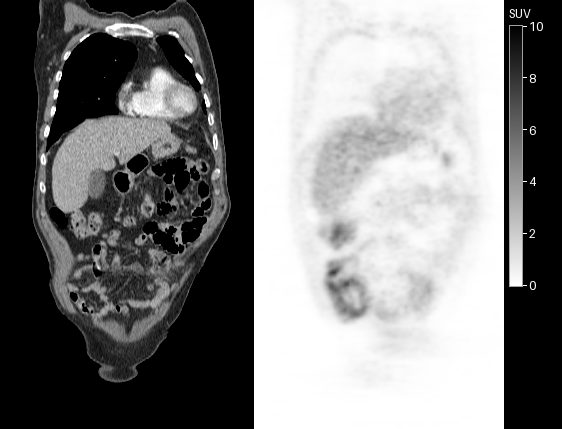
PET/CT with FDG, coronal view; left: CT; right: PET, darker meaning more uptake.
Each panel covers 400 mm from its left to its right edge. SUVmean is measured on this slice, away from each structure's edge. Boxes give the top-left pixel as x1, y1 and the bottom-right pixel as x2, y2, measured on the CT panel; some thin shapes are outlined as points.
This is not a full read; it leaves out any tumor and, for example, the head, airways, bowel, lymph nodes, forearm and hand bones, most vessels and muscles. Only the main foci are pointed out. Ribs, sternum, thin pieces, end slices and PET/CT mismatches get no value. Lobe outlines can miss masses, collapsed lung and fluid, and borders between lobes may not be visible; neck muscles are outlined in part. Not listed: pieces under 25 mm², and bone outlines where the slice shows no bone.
The plane lies in the front part of the trunk.
| Structure | Location | Uptake |
|---|---|---|
| gallbladder | x1=88 y1=170 x2=104 y2=198 | SUVmean 2.1, below the liver |
| liver | x1=52 y1=116 x2=169 y2=211 | SUVmean 2.5 |
| right lower lobe | x1=46 y1=139 x2=57 y2=147 | - |
| right middle lobe | x1=48 y1=82 x2=120 y2=140 | SUVmean 0.4, well below the liver |
| left upper lobe | outline 163,36 173,37 177,41 179,48 183,51 183,57 193,69 195,80 200,84 200,89 197,91 168,61 165,51 156,40 157,37 and x1=202 y1=103 x2=205 y2=113 | SUVmean 0.5, well below the liver |
| right upper lobe | x1=59 y1=34 x2=136 y2=89 | SUVmean 0.3, well below the liver |
| stomach | x1=114 y1=154 x2=148 y2=194 and x1=151 y1=135 x2=179 y2=158 | SUVmean 0.7, well below the liver |
| myocardium | x1=163 y1=82 x2=197 y2=117 | SUVmean 1.8, below the liver |
| right atrium | x1=115 y1=81 x2=134 y2=115 | SUVmean 1.6, below the liver |
| left ventricle | x1=176 y1=90 x2=193 y2=110 | SUVmean 1.7, below the liver |
| right ventricle | x1=134 y1=67 x2=178 y2=119 | SUVmean 1.7, below the liver |
| portal and splenic vein | x1=114 y1=152 x2=119 y2=156 | - |
| sternum | x1=113 y1=22 x2=151 y2=35 | - |
| right ribs | x1=79 y1=36 x2=87 y2=40 and x1=64 y1=52 x2=69 y2=59 and x1=55 y1=71 x2=61 y2=80 and x1=54 y1=90 x2=57 y2=98 and x1=50 y1=107 x2=54 y2=115 and x1=45 y1=126 x2=48 y2=136 and x1=41 y1=155 x2=45 y2=164 and x1=40 y1=184 x2=45 y2=192 | - |
| left ribs | x1=168 y1=32 x2=178 y2=36 and x1=184 y1=54 x2=191 y2=63 and x1=196 y1=73 x2=201 y2=83 and x1=204 y1=94 x2=209 y2=106 and x1=208 y1=114 x2=212 y2=125 and x1=213 y1=135 x2=216 y2=149 | - |
Further areas of uptake in the abdomen or pelvis: x1=73 y1=277 x2=111 y2=317, x1=76 y1=225 x2=92 y2=241 and x1=73 y1=262 x2=86 y2=278; highest among them: peak SUV 7.6 in this picture.